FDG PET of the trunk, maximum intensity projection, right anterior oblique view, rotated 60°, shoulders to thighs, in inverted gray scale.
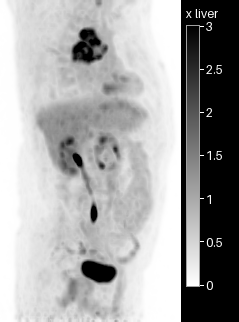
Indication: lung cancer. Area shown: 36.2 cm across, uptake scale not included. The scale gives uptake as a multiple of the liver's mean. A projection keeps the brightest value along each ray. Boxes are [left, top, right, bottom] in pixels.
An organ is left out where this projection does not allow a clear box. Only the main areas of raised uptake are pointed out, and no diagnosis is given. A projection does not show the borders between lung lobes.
| Structure | Location | Uptake |
|---|---|---|
| liver | [36, 94, 150, 177] | around 1.1 on the scale as projected |
| left kidney | [87, 124, 127, 187] | up to 2.7 x liver |
| right kidney | [55, 136, 87, 185] | peak above the display maximum of 3 x liver |
| bladder | [77, 259, 118, 285] | peak above the display maximum of 3 x liver |
Increased uptake in the chest, right of the midline covers [70, 26, 108, 65] (peak above the display maximum of 3 x liver).
Further areas of uptake project over the abdomen or pelvis at [89, 204, 98, 222]; peak above the display maximum of 3 x liver.